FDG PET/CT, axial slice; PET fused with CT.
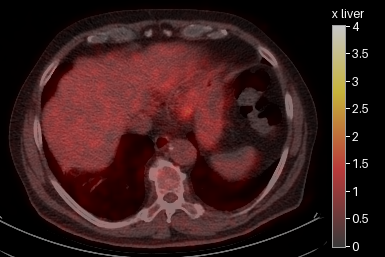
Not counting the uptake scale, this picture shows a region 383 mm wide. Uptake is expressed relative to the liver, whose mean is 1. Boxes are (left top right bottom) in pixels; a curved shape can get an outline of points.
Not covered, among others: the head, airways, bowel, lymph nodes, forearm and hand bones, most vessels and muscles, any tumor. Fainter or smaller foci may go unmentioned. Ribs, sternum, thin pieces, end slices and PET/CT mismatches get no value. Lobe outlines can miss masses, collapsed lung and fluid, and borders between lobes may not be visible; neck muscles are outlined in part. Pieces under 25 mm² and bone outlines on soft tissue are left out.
Level of the lung bases and upper abdomen.
Liver (43 45 184 167) and (192 91 196 96): here 0.9 times the whole liver's mean. The lower lobe of the left lung is at (190 158 277 210) and (188 134 195 144), about 0.3 x liver. Lower lobe of the right lung, (44 135 152 219), about 0.4 x liver. Middle lobe of the right lung: outline 60,66 67,66 67,69 58,77 54,89 43,102 44,86 50,80 56,68. Spleen (211 145 255 178): about 0.5 x liver. Stomach with its contents, (194 79 223 147), about 0.9 x liver. Heart muscle: (183 107 187 111). Right ventricle at (155 80 172 91). Aorta (169 139 196 165): about 0.6 x liver. The IVC is at (129 113 151 133), about 0.6 x liver. The left paraspinal muscles are at (173 212 216 232), about 0.5 x liver. Right paraspinal muscles (132 214 166 235): about 0.4 x liver. Vertebrae (parts of two levels), (144 162 198 221) and (166 209 173 218), about 0.7 x liver. The right ribs are at (40 65 56 85) and (34 121 41 149) and outline 52,181 83,211 102,222 125,222 147,207 142,219 127,225 99,226 77,212 60,195. The left ribs are at (259 47 276 66) and (286 94 292 118) and outline 286,149 285,160 278,176 266,194 256,203 271,180.